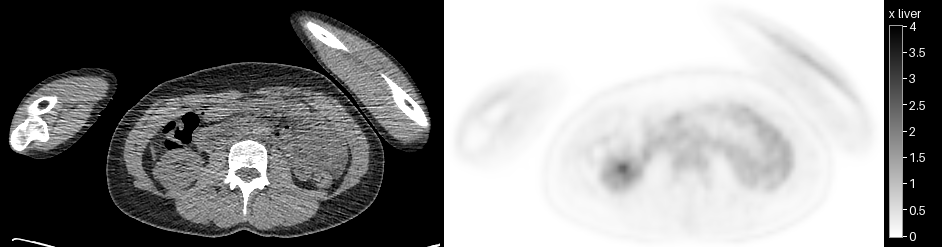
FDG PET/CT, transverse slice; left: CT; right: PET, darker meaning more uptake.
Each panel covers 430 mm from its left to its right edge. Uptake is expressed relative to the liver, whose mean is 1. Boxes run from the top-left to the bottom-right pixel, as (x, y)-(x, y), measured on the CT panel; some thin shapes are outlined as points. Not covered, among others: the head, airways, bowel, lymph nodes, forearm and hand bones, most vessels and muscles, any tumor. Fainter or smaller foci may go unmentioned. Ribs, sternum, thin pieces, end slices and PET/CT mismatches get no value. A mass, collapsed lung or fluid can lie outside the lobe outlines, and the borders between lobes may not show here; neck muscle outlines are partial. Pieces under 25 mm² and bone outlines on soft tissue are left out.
The slice passes through the abdomen.
Right kidney (153, 150)-(199, 187): mean uptake 1.3 times the liver's. Liver at (150, 147)-(155, 157). The aorta is at (253, 127)-(264, 135). Left deep back muscles, (250, 191)-(312, 227), mean uptake 0.2 times the liver's. The right deep back muscles are at (179, 191)-(241, 225), mean uptake 0.2 times the liver's. Left psoas, (270, 149)-(289, 181), mean uptake 0.2 times the liver's. Right psoas, (201, 149)-(226, 179), mean uptake 0.3 times the liver's. Vertebra, (225, 140)-(267, 213), mean uptake 0.9 times the liver's.
On PET there is increased uptake at (174, 164)-(183, 173), in or next to the right kidney (peak uptake 2.5 times the liver's mean).